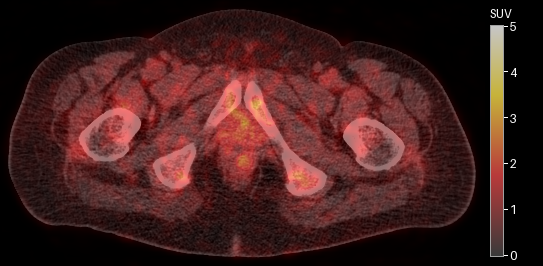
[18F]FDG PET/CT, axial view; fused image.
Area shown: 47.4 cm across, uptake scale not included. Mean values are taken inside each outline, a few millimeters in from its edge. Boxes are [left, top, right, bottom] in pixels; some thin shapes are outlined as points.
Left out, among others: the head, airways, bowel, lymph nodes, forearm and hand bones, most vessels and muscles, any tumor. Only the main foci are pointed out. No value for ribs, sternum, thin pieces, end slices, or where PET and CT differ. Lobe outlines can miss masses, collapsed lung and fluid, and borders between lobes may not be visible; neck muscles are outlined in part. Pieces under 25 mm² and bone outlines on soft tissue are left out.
Pelvic level.
Left gluteus maximus [283, 176, 416, 226]: SUVmean 0.6. Right gluteus maximus, [70, 172, 200, 218], SUVmean 0.6. Left iliopsoas, [341, 90, 366, 118], SUVmean 1.1. Right iliopsoas, [115, 79, 145, 109], SUVmean 1.2. The left ischium and pubic bone are at outline 250,79 260,88 266,109 286,146 326,176 319,191 295,195 287,189 289,178 283,161 244,101, SUVmean 1.8. Right ischium, [153, 142, 195, 187], SUVmean 1.4. Right pubic bone, [204, 79, 240, 129], SUVmean 1.9. The left femur is at [343, 118, 404, 170], SUVmean 1.0. Right femur [79, 108, 140, 161]: SUVmean 1.1.